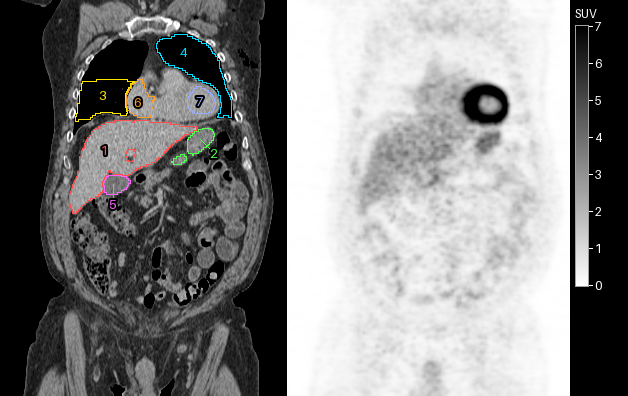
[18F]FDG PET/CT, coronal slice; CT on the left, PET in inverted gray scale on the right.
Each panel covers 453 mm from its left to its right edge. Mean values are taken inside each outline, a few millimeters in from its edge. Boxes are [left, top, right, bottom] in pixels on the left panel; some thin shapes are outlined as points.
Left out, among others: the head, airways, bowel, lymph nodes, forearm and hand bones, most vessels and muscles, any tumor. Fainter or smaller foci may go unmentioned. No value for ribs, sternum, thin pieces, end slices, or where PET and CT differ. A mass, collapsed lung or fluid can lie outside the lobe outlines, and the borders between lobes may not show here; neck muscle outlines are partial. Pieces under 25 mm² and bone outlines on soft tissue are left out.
The plane lies in the front part of the trunk.
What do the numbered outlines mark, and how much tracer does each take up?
1: liver, SUVmean about 2.5
2: stomach, SUVmean about 3.6, above the liver
3: right middle lobe, SUVmean about 0.5, well below the liver
4: left upper lobe, SUVmean about 0.5, well below the liver
5: gallbladder, SUVmean about 1.6, below the liver
6: right atrium, SUVmean about 2.1, below the liver
7: left ventricle, SUVmean about 4.5, above the liver
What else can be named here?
Right lower lobe: [74, 120, 88, 132]
Right upper lobe: [82, 41, 146, 80]; SUVmean about 0.4, well below the liver
Pancreas: outline 166,167 172,169 170,174 164,175 158,183 151,186 149,191 151,204 146,207 140,204 140,195 146,194 143,186 148,176 154,175; SUVmean about 2.2, similar to the liver
Myocardium: [174, 81, 219, 119]; over SUV 7, where the scale ends
Right ventricle: [151, 73, 188, 123]; SUVmean about 2.3, similar to the liver
Aorta: [145, 71, 151, 78]
Portal and splenic vein: [126, 150, 134, 157]
Pulmonary artery: [162, 69, 175, 74]
Sternum: [127, 15, 169, 37]
Right ribs: [102, 39, 111, 48] and [85, 56, 92, 63] and [77, 69, 83, 80] and [73, 90, 78, 98] and [68, 109, 74, 117] and [67, 131, 71, 140] and [63, 156, 69, 166]
Left ribs: [174, 23, 178, 29] and [187, 32, 198, 37] and [206, 39, 214, 46] and [218, 53, 224, 61] and [224, 73, 230, 82] and [231, 92, 235, 100] and [234, 113, 241, 121] and [243, 137, 247, 147] and [245, 160, 250, 168]